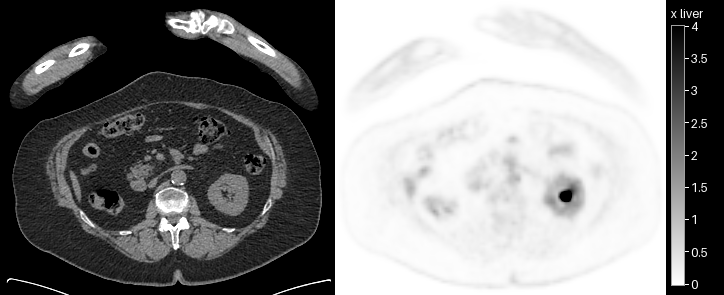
18F-FDG PET/CT, axial view; left: CT; right: PET, darker meaning more uptake.
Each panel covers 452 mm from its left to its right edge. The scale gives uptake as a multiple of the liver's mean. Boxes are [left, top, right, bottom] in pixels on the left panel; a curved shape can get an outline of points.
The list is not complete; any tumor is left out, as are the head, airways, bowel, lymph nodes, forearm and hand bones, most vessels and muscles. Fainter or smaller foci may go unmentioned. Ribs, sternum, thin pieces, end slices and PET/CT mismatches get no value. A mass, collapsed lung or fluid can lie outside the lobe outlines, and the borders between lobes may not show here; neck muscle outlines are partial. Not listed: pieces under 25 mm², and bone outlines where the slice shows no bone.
Abdominal level.
On this slice:
Left kidney: [207, 174, 247, 216]; mean uptake 1.5 times the liver's
Liver: [73, 179, 81, 202]
Pancreas: [130, 164, 152, 177]; mean uptake 0.5 times the liver's
Aorta: [171, 169, 185, 184]; mean uptake 0.9 times the liver's
Inferior vena cava: [149, 178, 156, 187]
Left deep back muscles: [180, 225, 231, 256]; mean uptake 0.2 times the liver's
Right deep back muscles: [120, 230, 169, 260]; mean uptake 0.2 times the liver's
Left psoas: [191, 200, 197, 215]
Right psoas: [147, 201, 154, 219]
Vertebrae (parts of two levels): [157, 188, 185, 210] and [159, 218, 166, 230] and [180, 218, 188, 228] and outline 180,222 183,223 184,228 181,228 177,233 178,246 175,249 172,232 168,229 164,229 164,225 169,224 175,227; mean uptake 0.5 times the liver's
Right ribs: [81, 211, 94, 227] and [120, 231, 131, 234]
Left ribs: [263, 200, 270, 214] and [222, 229, 234, 231]
Increased uptake in or close to the left kidney lies at [223, 185, 241, 202]; peak above 4 times the liver's mean, the top of the scale.